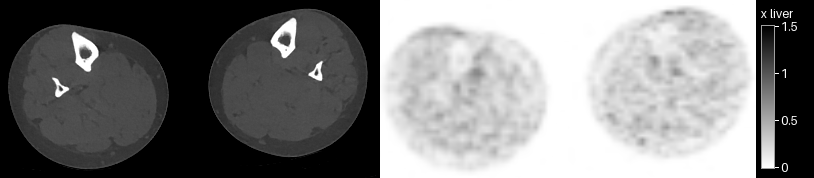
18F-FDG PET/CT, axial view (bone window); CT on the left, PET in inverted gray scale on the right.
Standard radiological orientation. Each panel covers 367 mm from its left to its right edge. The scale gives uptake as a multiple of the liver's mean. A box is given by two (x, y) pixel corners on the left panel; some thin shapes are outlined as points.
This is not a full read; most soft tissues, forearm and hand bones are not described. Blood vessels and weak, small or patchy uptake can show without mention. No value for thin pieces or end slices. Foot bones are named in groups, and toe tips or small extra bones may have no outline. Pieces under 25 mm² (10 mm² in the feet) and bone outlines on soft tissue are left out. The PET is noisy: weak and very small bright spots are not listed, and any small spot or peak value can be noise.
Lower legs.
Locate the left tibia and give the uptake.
At (271, 18)-(297, 58); about 0.1 x liver.
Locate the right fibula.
At (52, 78)-(68, 98).
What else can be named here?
Right tibia: (71, 32)-(97, 72); about 0.1 x liver
Left fibula: (309, 61)-(322, 81)